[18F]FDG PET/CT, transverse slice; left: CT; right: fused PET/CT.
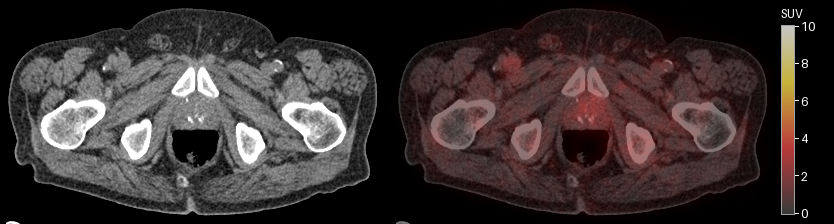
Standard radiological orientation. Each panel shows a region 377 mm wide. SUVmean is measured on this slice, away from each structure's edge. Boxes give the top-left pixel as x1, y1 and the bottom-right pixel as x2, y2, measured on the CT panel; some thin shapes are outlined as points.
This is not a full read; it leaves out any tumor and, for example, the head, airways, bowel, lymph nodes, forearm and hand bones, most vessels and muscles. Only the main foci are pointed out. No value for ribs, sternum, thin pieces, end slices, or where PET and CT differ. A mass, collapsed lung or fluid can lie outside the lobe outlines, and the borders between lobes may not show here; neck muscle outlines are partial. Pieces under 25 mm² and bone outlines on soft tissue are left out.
Pelvic level.
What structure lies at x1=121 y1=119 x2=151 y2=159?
Right ischium, SUVmean 1.1.
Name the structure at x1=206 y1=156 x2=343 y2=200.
Left gluteus maximus, SUVmean 0.6.
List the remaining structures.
Left femur: x1=282 y1=102 x2=345 y2=151; SUVmean 0.6
Left pubic body: x1=198 y1=67 x2=217 y2=98; SUVmean 1.2
Right iliopsoas: x1=79 y1=72 x2=101 y2=94; SUVmean 0.9
Right pubic body: x1=172 y1=67 x2=194 y2=97; SUVmean 1.1
Coccyx or lowest sacrum: x1=181 y1=176 x2=186 y2=185
Right femur: x1=42 y1=99 x2=104 y2=149; SUVmean 0.7
Right gluteus maximus: x1=41 y1=149 x2=169 y2=200; SUVmean 0.6
Left femoral artery: x1=275 y1=61 x2=282 y2=71
Left iliopsoas: x1=286 y1=75 x2=308 y2=97; SUVmean 0.8
Left ischium: x1=236 y1=123 x2=265 y2=163; SUVmean 1.5